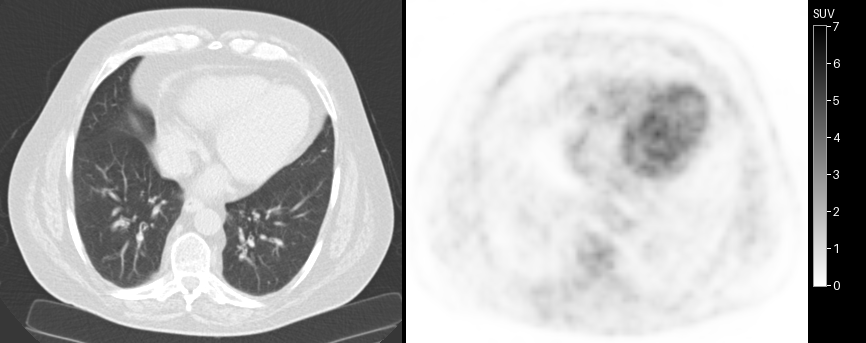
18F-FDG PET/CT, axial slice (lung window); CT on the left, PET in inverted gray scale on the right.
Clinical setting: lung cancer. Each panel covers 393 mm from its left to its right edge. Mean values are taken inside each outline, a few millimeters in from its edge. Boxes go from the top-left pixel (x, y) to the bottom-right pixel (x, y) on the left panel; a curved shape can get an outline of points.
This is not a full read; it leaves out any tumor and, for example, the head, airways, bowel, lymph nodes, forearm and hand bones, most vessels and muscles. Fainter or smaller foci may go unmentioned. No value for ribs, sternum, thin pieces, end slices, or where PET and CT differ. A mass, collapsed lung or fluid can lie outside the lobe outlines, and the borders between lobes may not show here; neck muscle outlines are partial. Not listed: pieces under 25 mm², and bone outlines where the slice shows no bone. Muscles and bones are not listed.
Chest.
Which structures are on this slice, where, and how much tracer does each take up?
Anatomy and uptake:
- Lower lobe of the left lung: (222, 170) to (331, 295); mean SUV 0.4
- Lower lobe of the right lung: (72, 134) to (182, 287); mean SUV 0.4
- Middle lobe of the right lung: (75, 56) to (154, 149); mean SUV 0.4
- Upper lobe of the left lung: outline (326, 116) (330, 117) (333, 127) (333, 169) (308, 170) (266, 183) (278, 170) (305, 152) (322, 129); mean SUV 0.3
- Heart muscle: outline (272, 87) (291, 87) (304, 96) (310, 108) (307, 130) (285, 157) (284, 163) (268, 178) (259, 183) (243, 183) (232, 173) (245, 173) (259, 167) (290, 137) (302, 119) (302, 104) (291, 93) (280, 93) (269, 99) (230, 140) (225, 163) (215, 146) (218, 131) (226, 120); mean SUV 2.5
- Left atrium: (198, 168) to (228, 193)
- Right atrium: (160, 122) to (197, 172); mean SUV 1.2
- Left ventricle: (226, 94) to (301, 172); mean SUV 2.9
- Right ventricle: (183, 74) to (271, 127); mean SUV 1.7
- Aorta: (194, 208) to (221, 235); mean SUV 1.1
- IVC: (158, 151) to (181, 175) and (185, 165) to (191, 172)